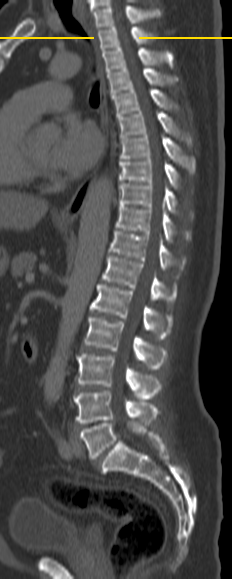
Sagittal CT along the spine; the yellow line, broken over the vertebra, marks the level of the next picture.
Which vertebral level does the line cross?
The line crosses the T2 vertebral body.
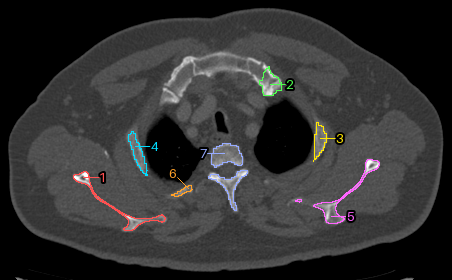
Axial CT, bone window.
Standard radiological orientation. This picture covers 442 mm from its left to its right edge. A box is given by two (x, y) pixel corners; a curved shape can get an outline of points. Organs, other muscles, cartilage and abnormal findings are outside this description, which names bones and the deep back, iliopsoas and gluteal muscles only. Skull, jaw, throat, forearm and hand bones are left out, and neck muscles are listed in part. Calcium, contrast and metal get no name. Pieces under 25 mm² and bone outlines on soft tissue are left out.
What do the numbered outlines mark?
1: right scapula
2: left 1st rib
3: left 2nd rib
4: right 2nd rib
5: left scapula
6: right 3rd rib
7: T2 vertebra
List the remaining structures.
Right 1st rib: (160, 74)-(184, 105)
Sternum: (193, 50)-(247, 76)
Left deep back muscles: (237, 179)-(266, 209)
Right deep back muscles: (193, 183)-(226, 213)